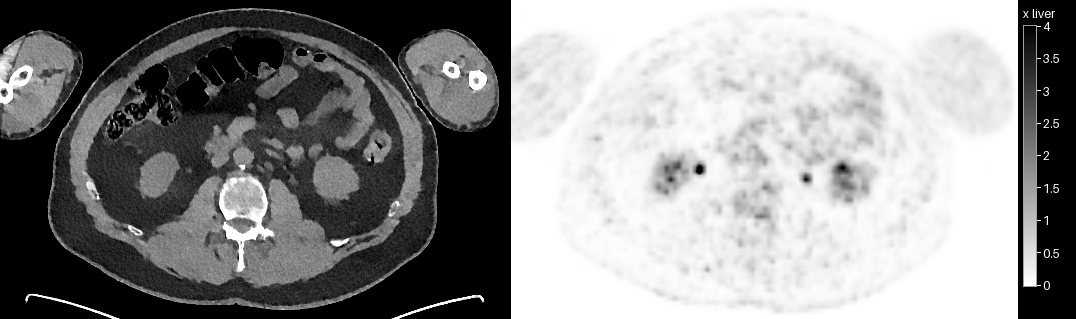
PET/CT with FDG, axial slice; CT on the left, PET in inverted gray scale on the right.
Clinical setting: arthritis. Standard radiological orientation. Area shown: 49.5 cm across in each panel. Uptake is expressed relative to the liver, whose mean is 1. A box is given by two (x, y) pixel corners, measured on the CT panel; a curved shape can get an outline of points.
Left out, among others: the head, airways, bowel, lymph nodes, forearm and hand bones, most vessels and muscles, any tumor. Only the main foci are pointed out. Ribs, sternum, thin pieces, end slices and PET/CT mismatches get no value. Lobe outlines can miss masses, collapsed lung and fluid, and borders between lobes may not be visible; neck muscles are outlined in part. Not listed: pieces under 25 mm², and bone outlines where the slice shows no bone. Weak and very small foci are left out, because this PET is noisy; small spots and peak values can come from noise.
The slice passes through the abdomen.
On this slice:
- Left kidney: (315, 156)-(358, 198); mean uptake 1.7 times the liver's
- Right kidney: (141, 153)-(177, 195); mean uptake 1.8 times the liver's
- Aorta: (233, 147)-(252, 166); mean uptake 1.0 times the liver's
- Inferior vena cava: (212, 153)-(228, 166)
- Left deep back muscles: (246, 236)-(325, 283); mean uptake 0.3 times the liver's
- Right deep back muscles: (149, 236)-(236, 281); mean uptake 0.2 times the liver's
- Left psoas: (269, 182)-(297, 226); mean uptake 0.2 times the liver's
- Right psoas: (188, 181)-(216, 226); mean uptake 0.4 times the liver's
- Vertebra: (218, 178)-(268, 220) and outline (224, 226) (231, 227) (238, 233) (246, 233) (252, 229) (260, 230) (254, 238) (243, 242) (241, 272) (236, 272) (238, 244) (227, 237); mean uptake 0.9 times the liver's
- Right ribs: (87, 182)-(99, 200) and (129, 225)-(142, 235)
- Left ribs: (388, 202)-(397, 216) and (331, 239)-(347, 246)
On PET there is increased uptake at (323, 162)-(340, 176) and (329, 180)-(341, 188), in or next to the left kidney (brightest of these: peak above 4 times the liver's mean, the top of the scale). Increased uptake in or close to the right kidney lies at (153, 161)-(169, 182); peak uptake 3.6 times the liver's mean.
Further areas of uptake in the abdomen or pelvis: (183, 164)-(193, 174) and (292, 174)-(299, 182); brightest of these: peak above 4 times the liver's mean, the top of the scale.